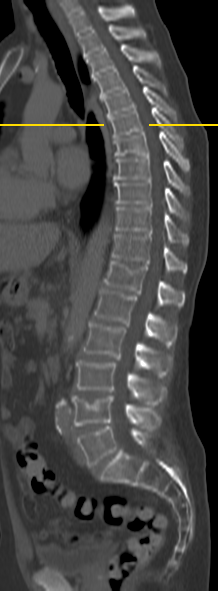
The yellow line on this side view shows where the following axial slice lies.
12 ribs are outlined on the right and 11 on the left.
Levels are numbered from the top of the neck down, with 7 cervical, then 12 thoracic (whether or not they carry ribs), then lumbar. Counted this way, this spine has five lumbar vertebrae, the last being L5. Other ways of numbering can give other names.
The slice is at T6.
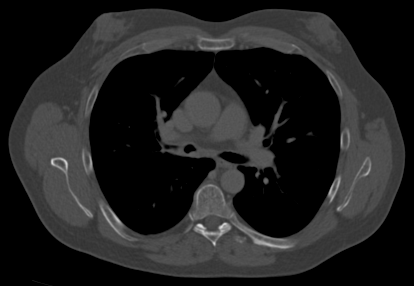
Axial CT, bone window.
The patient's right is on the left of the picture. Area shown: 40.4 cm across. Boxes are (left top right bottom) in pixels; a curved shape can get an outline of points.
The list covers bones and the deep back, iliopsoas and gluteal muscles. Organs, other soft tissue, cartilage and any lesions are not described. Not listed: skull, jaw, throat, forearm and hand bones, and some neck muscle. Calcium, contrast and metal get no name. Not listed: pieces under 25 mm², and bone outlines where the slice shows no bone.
| Structure | Location |
|---|---|
| T6 | (193 184 229 218) and (193 226 231 245) |
| part of T7 | (218 222 228 228) and (197 224 205 229) |
| left rib 4 | (327 72 342 97) |
| left rib 5 | (341 129 349 149) |
| left rib 6 | (327 176 340 203) |
| left rib 7 | outline 231,212 242,225 261,235 288,239 294,243 286,248 258,244 231,223 |
| right rib 3 | (124 48 137 55) |
| right rib 4 | (86 87 97 115) |
| right rib 5 | (83 149 92 174) |
| right rib 6 | outline 101,202 122,222 126,234 137,240 129,240 113,229 101,211 |
| right rib 7 | (187 213 194 229) |
| sternum | (198 37 233 50) |
| left scapula | outline 366,158 369,158 371,163 369,172 355,182 348,203 338,211 337,207 343,202 |
| right scapula | outline 55,157 66,160 69,186 79,202 90,211 91,216 84,212 71,194 64,173 51,164 51,159 |
| left paraspinal muscles | (220 236 256 258) |
| right paraspinal muscles | (170 235 209 257) |